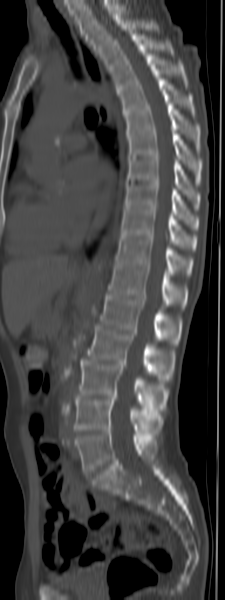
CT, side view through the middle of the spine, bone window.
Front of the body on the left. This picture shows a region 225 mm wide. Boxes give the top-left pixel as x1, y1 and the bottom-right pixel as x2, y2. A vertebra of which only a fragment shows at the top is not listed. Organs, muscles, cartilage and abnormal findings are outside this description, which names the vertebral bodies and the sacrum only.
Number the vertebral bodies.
Vertebral bodies, top to bottom:
- C7: x1=67 y1=0 x2=85 y2=11 (only partly shown)
- T1: x1=77 y1=10 x2=94 y2=30
- T2: x1=88 y1=28 x2=108 y2=45
- T3: x1=101 y1=44 x2=122 y2=69
- T4: x1=114 y1=65 x2=136 y2=89
- T5: x1=120 y1=85 x2=144 y2=109
- T6: x1=127 y1=110 x2=154 y2=134
- T7: x1=129 y1=134 x2=157 y2=154
- T8: x1=129 y1=155 x2=157 y2=179
- T9: x1=125 y1=180 x2=157 y2=209
- T10: x1=121 y1=210 x2=155 y2=234
- T11: x1=117 y1=239 x2=151 y2=264
- T12: x1=108 y1=270 x2=147 y2=294
- L1: x1=101 y1=295 x2=142 y2=329
- L2: x1=88 y1=330 x2=133 y2=359
- L3: x1=81 y1=364 x2=121 y2=394
- L4: x1=76 y1=395 x2=113 y2=429
- L5: x1=75 y1=430 x2=114 y2=469
- Sacrum and coccyx: x1=91 y1=460 x2=198 y2=589